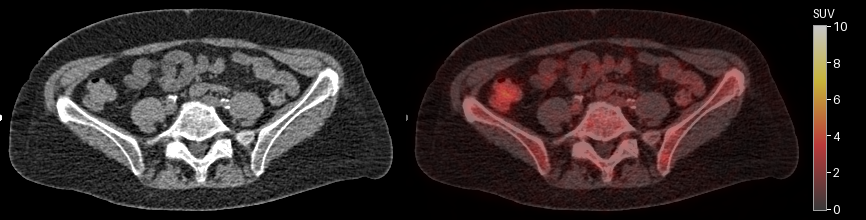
18F-FDG PET/CT, transverse slice; left: CT; right: fused PET/CT.
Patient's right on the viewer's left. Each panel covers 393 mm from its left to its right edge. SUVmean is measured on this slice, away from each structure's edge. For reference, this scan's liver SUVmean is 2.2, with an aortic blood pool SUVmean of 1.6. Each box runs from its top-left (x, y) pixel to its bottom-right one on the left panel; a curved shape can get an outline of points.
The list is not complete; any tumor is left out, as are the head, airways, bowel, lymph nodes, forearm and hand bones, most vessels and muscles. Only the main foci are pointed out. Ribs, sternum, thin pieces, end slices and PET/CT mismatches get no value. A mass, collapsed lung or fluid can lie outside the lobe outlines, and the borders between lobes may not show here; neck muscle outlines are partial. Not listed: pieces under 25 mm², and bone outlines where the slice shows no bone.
Pelvic level.
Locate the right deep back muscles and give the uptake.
At (146, 157) to (194, 189); SUVmean about 0.7.
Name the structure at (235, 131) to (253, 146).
Sacrum.
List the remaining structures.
Left iliacus: (266, 100) to (299, 124)
Left gluteus medius: outline (323, 100) (330, 100) (331, 112) (321, 127) (278, 159) (269, 161) (272, 145) (286, 128); SUVmean about 0.7
Right psoas: (131, 99) to (165, 129); SUVmean about 0.9
Left iliac vein: (203, 96) to (221, 105)
Left deep back muscles: (209, 160) to (250, 187); SUVmean about 0.8
Left ilium: outline (325, 68) (331, 68) (338, 76) (339, 87) (335, 95) (329, 95) (292, 119) (271, 142) (262, 163) (262, 172) (255, 175) (251, 169) (251, 154) (260, 131) (298, 105); SUVmean about 2.1
Left psoas: (229, 93) to (261, 121); SUVmean about 0.8
Right iliacus: (109, 122) to (125, 132)
Right ilium: outline (60, 96) (67, 96) (89, 116) (134, 139) (144, 165) (142, 172) (135, 175) (119, 145) (101, 130) (71, 119) (62, 121) (57, 110); SUVmean about 1.9
Right gluteus medius: outline (69, 123) (91, 128) (110, 139) (124, 154) (125, 164) (69, 132); SUVmean about 0.7
Left iliac artery: (222, 99) to (230, 107)
Right common iliac vein: (165, 102) to (174, 113)
Vertebra: (155, 102) to (227, 141) and outline (180, 143) (197, 160) (204, 159) (215, 145) (227, 155) (214, 159) (205, 170) (205, 178) (199, 181) (193, 166) (184, 159) (172, 158); SUVmean about 2.0
Right iliac artery: (166, 94) to (176, 101)